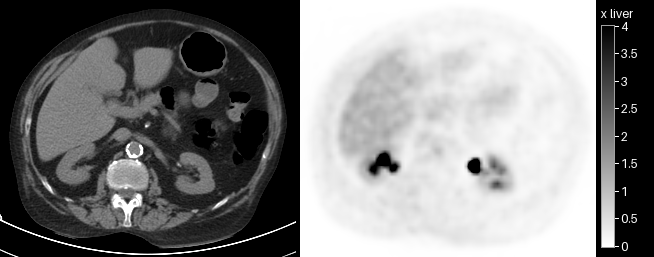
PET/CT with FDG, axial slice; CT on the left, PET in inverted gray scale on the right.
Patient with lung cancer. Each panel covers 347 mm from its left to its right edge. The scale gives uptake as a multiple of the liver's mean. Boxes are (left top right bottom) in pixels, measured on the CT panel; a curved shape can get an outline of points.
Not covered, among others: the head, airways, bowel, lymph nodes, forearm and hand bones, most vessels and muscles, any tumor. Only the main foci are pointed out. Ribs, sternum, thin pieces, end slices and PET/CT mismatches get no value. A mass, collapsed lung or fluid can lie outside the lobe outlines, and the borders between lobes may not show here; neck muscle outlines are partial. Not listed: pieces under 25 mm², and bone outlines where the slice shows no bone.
Abdominal level.
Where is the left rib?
At (214 197 227 208).
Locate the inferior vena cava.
At (113 127 130 140).
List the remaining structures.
Pancreas: (140 92 160 112)
Vertebrae (parts of two levels): outline 118,160 137,161 140,165 130,165 116,170 112,178 118,186 113,186 108,181 108,167 and (121 185 128 187) and (136 194 141 204) and (112 195 118 206) and (116 199 138 226)
Left psoas: (151 175 158 194)
Portal and splenic vein: (106 101 142 117) and (149 109 157 114); mean uptake 0.7 times the liver's
Aorta: (126 141 142 155); mean uptake 0.8 times the liver's
Left deep back muscles: (134 205 183 230); mean uptake 0.3 times the liver's
Left kidney: (175 153 214 194); mean uptake 1.4 times the liver's
Right ribs: (26 120 29 131) and (42 180 52 192) and (65 198 73 202)
Right deep back muscles: (73 206 121 227); mean uptake 0.4 times the liver's
Stomach: (179 32 226 75); mean uptake 0.2 times the liver's
Right psoas: (97 173 103 194)
Right kidney: (56 144 94 184); mean uptake 1.5 times the liver's
Liver: (36 37 126 160) and (133 47 172 87); here 1.0 times the whole liver's mean
On PET there is increased uptake at (167 158 182 174), (191 161 197 168) and (192 181 201 187), in or next to the left kidney (brightest of these: peak over 4 x liver, where the scale ends). Increased uptake in or close to the right kidney lies at (68 150 99 175); peak over 4 x liver, where the scale ends.